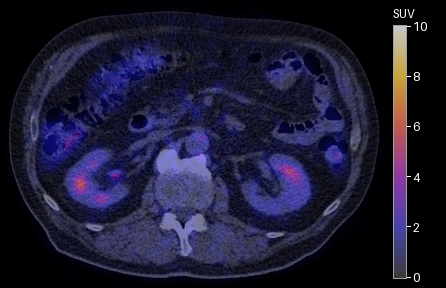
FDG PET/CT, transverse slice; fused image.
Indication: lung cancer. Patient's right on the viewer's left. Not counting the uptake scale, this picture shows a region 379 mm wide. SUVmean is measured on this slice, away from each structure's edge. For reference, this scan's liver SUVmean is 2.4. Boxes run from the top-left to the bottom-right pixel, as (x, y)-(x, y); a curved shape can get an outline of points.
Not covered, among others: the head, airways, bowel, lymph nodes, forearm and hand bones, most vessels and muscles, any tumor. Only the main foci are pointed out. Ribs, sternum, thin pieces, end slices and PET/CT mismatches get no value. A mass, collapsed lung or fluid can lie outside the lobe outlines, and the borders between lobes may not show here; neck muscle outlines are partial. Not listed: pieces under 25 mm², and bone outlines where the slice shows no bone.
The slice passes through the abdomen.
[{"structure": "left kidney", "location": "(241, 154)-(309, 215)", "uptake": "mean SUV 2.2, similar to the liver"}, {"structure": "right kidney", "location": "(65, 149)-(127, 207)", "uptake": "mean SUV 2.7, similar to the liver"}, {"structure": "pancreas", "location": "(156, 102)-(184, 125)", "uptake": "mean SUV 0.8, well below the liver"}, {"structure": "aorta", "location": "(185, 132)-(209, 153)", "uptake": "mean SUV 1.7, below the liver"}, {"structure": "IVC", "location": "(148, 129)-(169, 139)"}, {"structure": "left paraspinal muscles", "location": "(193, 225)-(263, 262)", "uptake": "mean SUV 0.8"}, {"structure": "right paraspinal muscles", "location": "(101, 222)-(177, 261)", "uptake": "mean SUV 0.9"}, {"structure": "left psoas muscle", "location": "(218, 182)-(226, 211)"}, {"structure": "right psoas muscle", "location": "(142, 185)-(152, 208)"}, {"structure": "vertebrae (parts of two levels)", "location": "(168, 161)-(207, 178) and (161, 212)-(174, 228) and (193, 214)-(206, 230) and outline (172, 219) (176, 220) (183, 230) (185, 224) (191, 220) (198, 228) (197, 230) (193, 228) (186, 233) (187, 243) (191, 247) (186, 255) (182, 254) (181, 238) (176, 229) (167, 227)"}, {"structure": "right ribs", "location": "(30, 112)-(38, 139) and (44, 194)-(58, 208) and (85, 225)-(101, 230)"}, {"structure": "left ribs", "location": "(350, 142)-(357, 148) and (324, 199)-(340, 215) and (267, 232)-(283, 236)"}]
On PET there is increased uptake at (285, 167)-(295, 177), in or next to the left kidney (SUV up to 5.0 here). On PET there is increased uptake at (75, 178)-(85, 191), in or next to the right kidney (SUV up to 6.0 here).